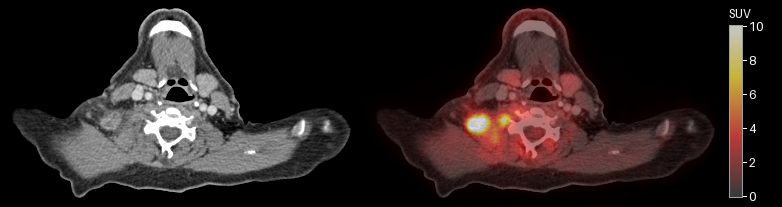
[18F]FDG PET/CT, axial view; left: CT; right: fused PET/CT.
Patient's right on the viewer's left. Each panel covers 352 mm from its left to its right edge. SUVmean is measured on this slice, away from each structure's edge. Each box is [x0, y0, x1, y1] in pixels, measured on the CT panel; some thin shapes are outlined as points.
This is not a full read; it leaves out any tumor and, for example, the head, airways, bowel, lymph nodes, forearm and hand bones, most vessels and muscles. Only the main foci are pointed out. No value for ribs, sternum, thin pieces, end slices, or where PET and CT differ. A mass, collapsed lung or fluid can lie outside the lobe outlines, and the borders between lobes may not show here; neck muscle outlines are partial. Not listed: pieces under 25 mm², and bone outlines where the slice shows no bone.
Level of the middle cervical spine.
On this slice:
Left paraspinal muscles (part): [178, 149, 187, 157]
Right paraspinal muscles (part): [140, 147, 148, 154]
Cervical vertebrae (parts of two levels): [166, 107, 179, 114] and outline 152,110 155,114 164,112 172,120 191,117 184,125 188,129 194,127 193,139 185,136 172,143 170,157 167,149 162,151 157,135 153,131 145,131 146,121 154,123 158,120
An area of increased uptake lies at the level of the middle of the neck, right of the midline, next to the spine, covering [100, 107, 163, 147]; peak above the display maximum of SUV 10. Focal uptake at the level of the middle of the neck, right of the midline, next to the spine, at [150, 138, 166, 156]: SUV up to 3.8 here. There is a focus of increased uptake at the level of the middle of the neck, left of the midline, next to the spine and the left paraspinal muscles (SUV up to 3.6 here), at [183, 140, 190, 146]. Uptake next to a vertebra can come from degenerative change or muscle, though infection, inflammation or a tumor can look alike.